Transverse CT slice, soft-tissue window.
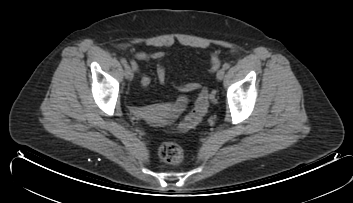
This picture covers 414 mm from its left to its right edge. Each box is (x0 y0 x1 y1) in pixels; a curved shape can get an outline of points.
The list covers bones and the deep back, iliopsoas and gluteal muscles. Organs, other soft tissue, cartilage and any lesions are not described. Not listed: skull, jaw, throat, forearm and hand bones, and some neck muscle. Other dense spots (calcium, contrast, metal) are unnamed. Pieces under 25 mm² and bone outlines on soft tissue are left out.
Pelvis.
Anatomy:
- Left ilium: (228 71 256 123)
- Right ilium: (91 62 117 114)
- Sacrum: outline 197,168 200,170 188,175 180,185 177,185 173,180 168,180 165,185 162,185 157,177 143,171 146,169 156,174 179,174
- Left gluteus maximus: outline 300,120 304,123 304,132 291,144 245,159 216,173 208,170 212,160 227,148 248,137
- Right gluteus maximus: outline 48,103 66,119 121,145 137,162 141,174 133,174 115,161 52,133 42,119 44,106
- Left gluteus medius: (249 68 302 132)
- Right gluteus medius: (49 62 79 116)
- Left gluteus minimus: (253 70 271 118)
- Right gluteus minimus: (73 62 96 108)
- Left iliopsoas: (224 53 261 85)
- Right iliopsoas: (88 46 122 79)